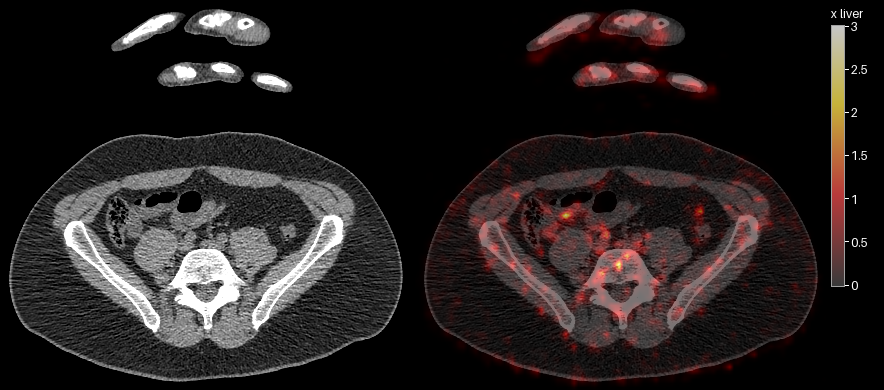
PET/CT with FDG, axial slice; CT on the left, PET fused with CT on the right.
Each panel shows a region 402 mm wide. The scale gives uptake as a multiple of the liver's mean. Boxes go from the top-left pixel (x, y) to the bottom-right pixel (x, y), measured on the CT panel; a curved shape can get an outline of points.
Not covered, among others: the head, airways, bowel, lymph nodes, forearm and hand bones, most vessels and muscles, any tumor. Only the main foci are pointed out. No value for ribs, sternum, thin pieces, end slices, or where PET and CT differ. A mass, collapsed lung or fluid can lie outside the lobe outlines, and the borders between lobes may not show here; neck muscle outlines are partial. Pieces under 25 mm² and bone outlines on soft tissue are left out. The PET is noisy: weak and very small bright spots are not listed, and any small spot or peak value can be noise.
Pelvis.
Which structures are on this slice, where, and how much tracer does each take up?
| Structure | Location | Uptake |
|---|---|---|
| left iliac artery | (218, 233) to (228, 242) | - |
| right iliac artery | (184, 231) to (195, 241) | - |
| left iliac vein | (201, 239) to (225, 250) | - |
| right iliac vein | (178, 239) to (192, 252) | - |
| left deep back muscles | (215, 305) to (249, 346) | mean uptake 0.1 times the liver's |
| right deep back muscles | (161, 303) to (201, 344) | mean uptake 0.1 times the liver's |
| left gluteus medius | outline (333, 248) (337, 250) (337, 258) (328, 273) (286, 309) (275, 312) (279, 297) (319, 257) | mean uptake 0.1 times the liver's |
| right gluteus medius | outline (70, 251) (120, 291) (134, 305) (137, 315) (130, 315) (90, 284) (73, 267) | mean uptake 0.2 times the liver's |
| left psoas | (229, 228) to (272, 270) | mean uptake 0.1 times the liver's |
| left iliacus | outline (313, 226) (317, 229) (305, 255) (274, 281) (266, 281) (266, 274) (304, 241) | mean uptake 0.1 times the liver's |
| right psoas | (135, 230) to (175, 275) | mean uptake 0.1 times the liver's |
| right iliacus | outline (93, 234) (140, 277) (140, 287) (122, 278) (102, 259) (93, 242) | mean uptake 0.1 times the liver's |
| left ilium | outline (329, 214) (342, 220) (342, 239) (280, 294) (268, 318) (256, 330) (252, 313) (262, 294) (303, 259) (323, 217) | mean uptake 0.3 times the liver's |
| right ilium | outline (72, 220) (83, 222) (101, 259) (148, 299) (160, 319) (155, 332) (146, 326) (138, 308) (67, 244) (64, 230) | mean uptake 0.3 times the liver's |
| vertebra | (167, 250) to (243, 329) | mean uptake 0.5 times the liver's |